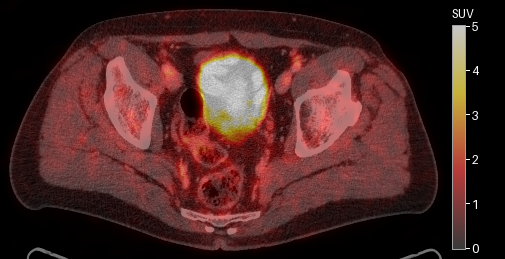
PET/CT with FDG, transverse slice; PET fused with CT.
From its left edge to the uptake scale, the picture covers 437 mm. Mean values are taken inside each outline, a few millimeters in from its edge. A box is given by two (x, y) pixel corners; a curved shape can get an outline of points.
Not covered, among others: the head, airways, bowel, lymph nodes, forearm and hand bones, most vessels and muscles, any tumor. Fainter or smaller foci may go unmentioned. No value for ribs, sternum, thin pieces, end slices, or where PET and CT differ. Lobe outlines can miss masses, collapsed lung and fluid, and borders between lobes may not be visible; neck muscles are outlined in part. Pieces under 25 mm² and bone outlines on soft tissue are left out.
Pelvic level.
Bladder: (229, 92)-(241, 110). Left external iliac artery: (291, 61)-(300, 71). Right external iliac artery: (161, 63)-(171, 73). Left external iliac vein (275, 71)-(291, 93): mean SUV 1.5. Right external iliac vein: (166, 71)-(180, 90). The left gluteus maximus is at (263, 160)-(405, 227), mean SUV 0.7. Right gluteus maximus, outline (46, 141) (105, 158) (156, 184) (167, 195) (180, 217) (179, 222) (169, 224) (116, 194) (52, 179) (44, 167), mean SUV 0.7. The left gluteus medius is at (328, 84)-(404, 163), mean SUV 0.8. The right gluteus medius is at (44, 66)-(97, 148), mean SUV 0.9. Left gluteus minimus, outline (363, 75) (370, 75) (374, 81) (374, 107) (367, 127) (344, 147) (329, 151) (360, 113), mean SUV 1.1. The right gluteus minimus is at outline (87, 58) (94, 58) (99, 64) (97, 102) (119, 139) (98, 127) (84, 108) (81, 75), mean SUV 1.1. The left iliopsoas muscle is at (292, 49)-(359, 91), mean SUV 0.7. The right iliopsoas muscle is at (104, 40)-(162, 91), mean SUV 0.9. The left iliac bone and acetabulum are at (295, 69)-(359, 156), mean SUV 1.2. Right iliac bone (104, 57)-(156, 148): mean SUV 1.2. Sacrum at outline (181, 208) (204, 215) (259, 211) (259, 216) (237, 220) (234, 233) (228, 233) (227, 224) (214, 225) (213, 230) (208, 231) (202, 220) (183, 216).
Increased uptake in or close to the bladder lies at (202, 59)-(261, 115); peak above the display maximum of SUV 5.
Further areas of uptake in the abdomen or pelvis: (250, 104)-(258, 114); peak above the display maximum of SUV 5.